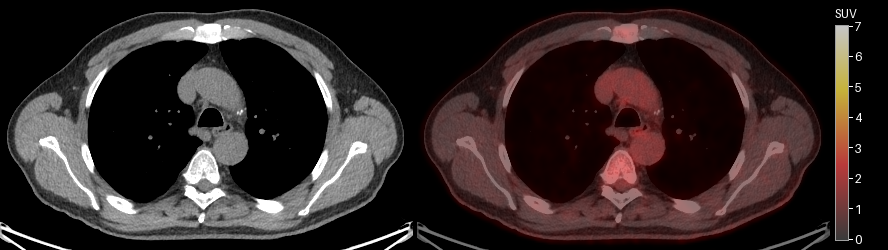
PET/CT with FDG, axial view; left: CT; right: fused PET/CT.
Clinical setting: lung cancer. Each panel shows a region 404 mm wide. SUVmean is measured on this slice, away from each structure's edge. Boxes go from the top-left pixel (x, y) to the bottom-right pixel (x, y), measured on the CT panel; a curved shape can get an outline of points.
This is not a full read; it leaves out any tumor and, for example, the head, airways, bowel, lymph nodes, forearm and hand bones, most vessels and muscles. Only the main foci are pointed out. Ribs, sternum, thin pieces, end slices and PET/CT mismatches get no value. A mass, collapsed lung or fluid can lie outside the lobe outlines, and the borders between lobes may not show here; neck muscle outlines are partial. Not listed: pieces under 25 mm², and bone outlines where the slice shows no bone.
The slice passes through the chest.
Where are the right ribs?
At (86, 72) to (103, 107) and (83, 146) to (93, 172) and (108, 197) to (136, 213).
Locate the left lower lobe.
At (230, 165) to (279, 199).
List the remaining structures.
Left ribs: (317, 76) to (331, 110) and (312, 154) to (326, 179) and (256, 199) to (280, 212)
Left deep back muscles: (208, 201) to (243, 221); SUVmean about 0.8
Left upper lobe: (220, 40) to (326, 193); SUVmean about 0.3
Vertebrae (parts of two levels): (186, 150) to (219, 184) and (184, 188) to (225, 207) and (199, 213) to (204, 221); SUVmean about 1.7
Sternum: (192, 24) to (225, 42)
Right scapula: outline (46, 137) (53, 137) (57, 141) (71, 172) (91, 192) (97, 207) (72, 177) (62, 158) (54, 150) (40, 143) (40, 140)
Right deep back muscles: (166, 200) to (197, 220); SUVmean about 0.8
Aorta: (197, 68) to (242, 107) and (213, 132) to (248, 164); SUVmean about 1.4
Left scapula: outline (355, 142) (364, 143) (365, 150) (354, 154) (338, 176) (311, 203) (306, 213) (300, 214) (319, 189) (339, 170)
Right upper lobe: (89, 42) to (205, 201); SUVmean about 0.4